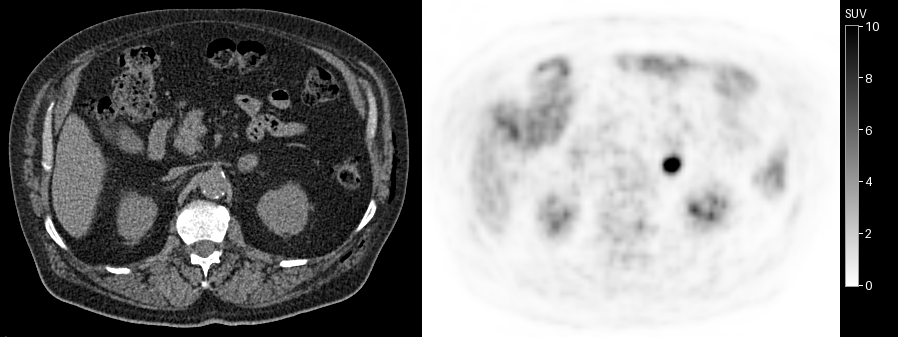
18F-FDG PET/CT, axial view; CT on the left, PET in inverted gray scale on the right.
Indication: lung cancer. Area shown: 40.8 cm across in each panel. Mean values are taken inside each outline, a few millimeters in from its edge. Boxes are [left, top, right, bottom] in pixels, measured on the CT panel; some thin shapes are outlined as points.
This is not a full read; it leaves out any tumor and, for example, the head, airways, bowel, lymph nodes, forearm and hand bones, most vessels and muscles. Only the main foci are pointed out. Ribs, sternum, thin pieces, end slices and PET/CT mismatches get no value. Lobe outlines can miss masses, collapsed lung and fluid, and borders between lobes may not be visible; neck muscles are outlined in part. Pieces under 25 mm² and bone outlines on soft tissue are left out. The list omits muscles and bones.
The slice passes through the abdomen.
[{"structure": "left adrenal", "location": "[238, 166, 248, 171]"}, {"structure": "gallbladder", "location": "[117, 126, 137, 148] and [103, 127, 109, 134]"}, {"structure": "left kidney", "location": "[257, 181, 310, 234]", "uptake": "mean SUV 3.5"}, {"structure": "right kidney", "location": "[117, 190, 157, 240]", "uptake": "mean SUV 3.4"}, {"structure": "liver", "location": "[52, 115, 105, 237]", "uptake": "mean SUV 2.0 outside the focus"}, {"structure": "pancreas", "location": "[174, 110, 202, 154]", "uptake": "mean SUV 1.4"}, {"structure": "aorta", "location": "[200, 169, 229, 197]", "uptake": "mean SUV 1.8"}, {"structure": "IVC", "location": "[169, 167, 185, 178]"}]
Increased uptake in or close to the left kidney lies at [267, 196, 296, 221]; SUV up to 7.7 here. On PET there is increased uptake at [129, 210, 147, 231], in or next to the right kidney (SUV up to 5.5 here).
A focus of increased uptake lies at the edge of the liver, at [74, 115, 98, 141]; SUV up to 6.6 here.
There is increased uptake outside the named organs at [221, 59, 249, 70], [347, 165, 358, 182] and [137, 61, 145, 75] (brightest of these: SUV up to 5.5 here). Uptake is also increased at [104, 119, 124, 144], [240, 154, 259, 174] and [117, 100, 133, 117] (brightest of these: peak above the display maximum of SUV 10).